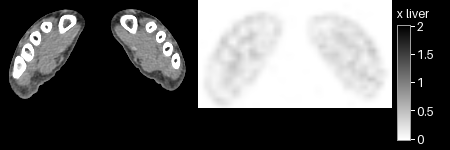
FDG PET/CT, axial slice; left: CT; right: PET, darker meaning more uptake.
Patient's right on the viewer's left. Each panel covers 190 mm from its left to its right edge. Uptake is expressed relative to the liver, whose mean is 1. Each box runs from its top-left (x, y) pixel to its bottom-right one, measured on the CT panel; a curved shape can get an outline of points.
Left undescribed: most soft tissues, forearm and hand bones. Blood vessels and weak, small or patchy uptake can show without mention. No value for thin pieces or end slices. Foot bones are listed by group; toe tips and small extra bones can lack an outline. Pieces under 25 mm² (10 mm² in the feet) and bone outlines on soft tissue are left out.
Ankle or foot level.
Left metatarsal bones, outline (148, 22) (153, 22) (165, 34) (178, 55) (179, 66) (176, 69) (164, 54) (155, 34) (146, 30) (145, 25) and (120, 15) to (137, 33), mean uptake 0.2 times the liver's. Right metatarsal bones outline (46, 21) (52, 23) (51, 29) (42, 35) (24, 71) (15, 78) (13, 69) (16, 57) (30, 35) and (57, 14) to (76, 34): mean uptake 0.2 times the liver's.